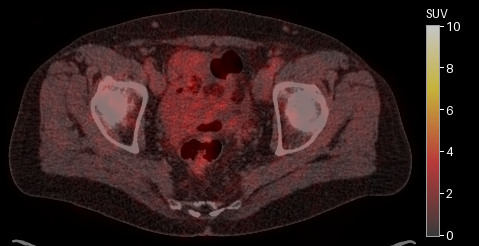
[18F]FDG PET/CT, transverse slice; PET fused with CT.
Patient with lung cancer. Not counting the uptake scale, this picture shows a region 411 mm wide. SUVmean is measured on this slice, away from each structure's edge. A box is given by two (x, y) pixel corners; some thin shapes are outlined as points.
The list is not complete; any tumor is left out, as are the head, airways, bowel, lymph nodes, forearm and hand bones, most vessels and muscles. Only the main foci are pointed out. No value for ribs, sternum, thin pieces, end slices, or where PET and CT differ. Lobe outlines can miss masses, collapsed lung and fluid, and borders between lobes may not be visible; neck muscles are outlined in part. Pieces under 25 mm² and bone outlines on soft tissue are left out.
Pelvis.
Left external iliac or femoral artery: (270, 61)-(281, 70). The right external iliac or femoral artery is at (145, 61)-(153, 72). Left external iliac or femoral vein, (254, 68)-(273, 98), SUVmean 1.4. Right external iliac or femoral vein (150, 70)-(164, 93): SUVmean 1.5. Left gluteus maximus, outline (368, 147) (372, 148) (372, 167) (366, 174) (317, 181) (285, 195) (264, 209) (248, 209) (260, 191) (297, 170), SUVmean 0.7. Right gluteus maximus, outline (46, 136) (71, 153) (89, 154) (121, 165) (147, 182) (167, 209) (160, 212) (93, 178) (46, 169) (40, 153), SUVmean 0.7. The left gluteus medius is at (328, 88)-(375, 155), SUVmean 1.0. The right gluteus medius is at (40, 79)-(81, 149), SUVmean 0.9. Left gluteus minimus, outline (342, 84) (350, 90) (346, 117) (323, 147) (311, 149) (330, 120) (337, 88), SUVmean 1.1. Right gluteus minimus (68, 82)-(102, 140): SUVmean 1.1. The left iliopsoas is at (279, 53)-(338, 80), SUVmean 0.9. The right iliopsoas is at (86, 47)-(144, 81), SUVmean 1.0. Left ilium and acetabulum, (273, 81)-(327, 155), SUVmean 1.0. The right ilium and acetabulum are at (91, 76)-(147, 152), SUVmean 1.2. The sacrum is at (185, 202)-(224, 217) and (168, 199)-(182, 209) and (227, 201)-(239, 207). The left femur is at (297, 101)-(315, 119).